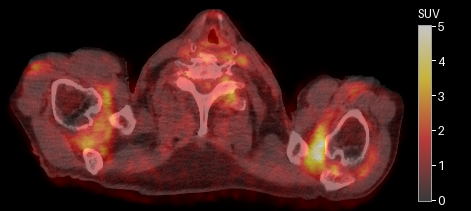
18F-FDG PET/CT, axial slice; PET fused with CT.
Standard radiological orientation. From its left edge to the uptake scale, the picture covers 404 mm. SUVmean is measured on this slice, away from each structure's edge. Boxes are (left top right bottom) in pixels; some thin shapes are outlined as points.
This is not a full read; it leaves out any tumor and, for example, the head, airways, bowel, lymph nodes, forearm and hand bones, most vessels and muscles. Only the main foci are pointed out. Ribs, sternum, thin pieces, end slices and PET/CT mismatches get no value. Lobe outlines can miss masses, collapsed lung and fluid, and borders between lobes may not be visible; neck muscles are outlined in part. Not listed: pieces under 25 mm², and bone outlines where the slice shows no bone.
Lower neck.
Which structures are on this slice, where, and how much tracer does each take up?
Structures:
- Left deep back muscles (part): (211 114 235 144); SUVmean 1.2
- Right deep back muscles (part): (170 103 195 138); SUVmean 1.1
- Left clavicle: (287 132 309 163); SUVmean 0.8
- Right clavicle: (106 106 134 134); SUVmean 1.2
- Left humerus: (324 109 368 167); SUVmean 0.7
- Right humerus: (51 78 100 130); SUVmean 0.7
- Left scapula: (321 155 352 189); SUVmean 1.5
- Right scapula: (83 148 101 173); SUVmean 1.1
- Vertebrae (parts of three levels): (176 56 233 77) and outline 178,78 189,81 200,95 208,95 224,81 238,82 243,86 213,99 206,114 206,131 199,134 199,106 190,91 177,85 and (234 100 244 109); SUVmean 1.5
A focus of increased uptake lies in the left arm or shoulder, at (307 134 324 164); peak SUV 4.9 in this picture.